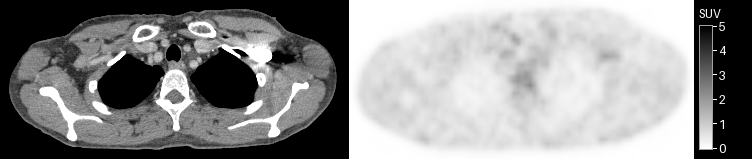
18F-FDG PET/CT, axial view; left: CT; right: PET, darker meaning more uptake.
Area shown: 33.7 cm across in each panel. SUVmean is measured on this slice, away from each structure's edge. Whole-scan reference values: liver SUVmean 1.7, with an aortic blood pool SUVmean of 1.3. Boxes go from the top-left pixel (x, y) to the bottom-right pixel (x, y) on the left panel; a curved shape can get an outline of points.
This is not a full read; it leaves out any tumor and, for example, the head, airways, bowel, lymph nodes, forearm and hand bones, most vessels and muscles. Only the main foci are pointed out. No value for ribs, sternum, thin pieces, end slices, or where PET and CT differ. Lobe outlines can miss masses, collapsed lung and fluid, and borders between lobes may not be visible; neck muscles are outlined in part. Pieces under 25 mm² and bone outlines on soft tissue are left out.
Chest.
Left upper lobe, (191, 50) to (257, 108), SUVmean 0.3, well below the liver. Right upper lobe, (97, 55) to (160, 108), SUVmean 0.3, well below the liver. Left deep back muscles (181, 107) to (209, 129): SUVmean 0.5. The right deep back muscles are at (139, 107) to (170, 131), SUVmean 0.5. Left clavicle, (189, 21) to (216, 37), SUVmean 1.1. Right clavicle (132, 25) to (158, 41): SUVmean 0.9. The left scapula is at outline (297, 82) (307, 83) (307, 87) (293, 96) (289, 107) (277, 120) (279, 132) (276, 135) (269, 136) (269, 128) (265, 123) (245, 126) (233, 132) (228, 130) (239, 122) (264, 119) (278, 112) (286, 104) (292, 86). Right scapula outline (45, 86) (55, 88) (73, 112) (102, 121) (80, 118) (73, 125) (76, 138) (68, 138) (68, 127) (59, 106) (52, 98) (40, 93) (40, 89): SUVmean 0.7. The vertebra is at (161, 70) to (187, 96) and outline (159, 100) (169, 101) (171, 104) (180, 104) (185, 100) (190, 101) (178, 115) (178, 129) (173, 128) (173, 118) (166, 109) (157, 103), SUVmean 1.7. Right ribs at (108, 52) to (124, 65) and (90, 81) to (96, 91) and (94, 102) to (109, 113). Left ribs: (223, 45) to (238, 56) and (257, 74) to (264, 85) and (246, 101) to (260, 112).